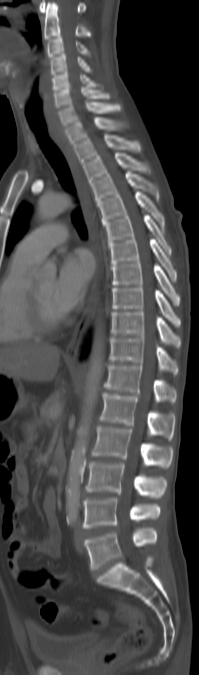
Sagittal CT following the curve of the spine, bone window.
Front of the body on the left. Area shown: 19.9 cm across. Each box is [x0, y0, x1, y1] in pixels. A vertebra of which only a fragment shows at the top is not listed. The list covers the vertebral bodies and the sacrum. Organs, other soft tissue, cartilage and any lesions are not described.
Vertebral levels from the top down:
- C2: [44, 3, 59, 38] (with the dens)
- C3: [47, 39, 62, 53]
- C4: [51, 57, 65, 71]
- C5: [53, 75, 67, 89]
- C6: [54, 90, 69, 104]
- C7: [60, 108, 75, 123]
- T1: [67, 124, 83, 140]
- T2: [75, 142, 94, 158]
- T3: [84, 161, 103, 177]
- T4: [93, 178, 115, 197]
- T5: [99, 197, 124, 218]
- T6: [105, 219, 131, 239]
- T7: [111, 240, 138, 260]
- T8: [112, 264, 141, 284]
- T9: [112, 288, 142, 308]
- T10: [112, 312, 143, 333]
- T11: [111, 339, 143, 362]
- T12: [106, 366, 140, 392]
- L1: [102, 396, 136, 422]
- L2: [93, 426, 130, 455]
- L3: [87, 462, 122, 491]
- L4: [84, 498, 116, 527]
- L5: [87, 534, 120, 568]
- Sacrum and coccyx: [97, 558, 175, 665]